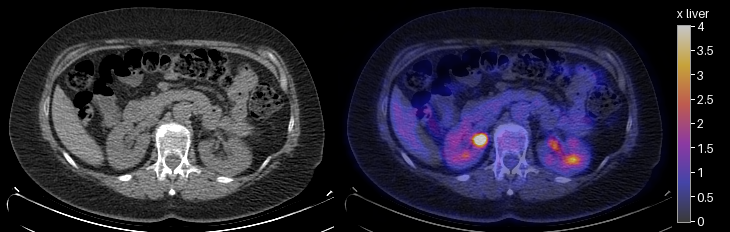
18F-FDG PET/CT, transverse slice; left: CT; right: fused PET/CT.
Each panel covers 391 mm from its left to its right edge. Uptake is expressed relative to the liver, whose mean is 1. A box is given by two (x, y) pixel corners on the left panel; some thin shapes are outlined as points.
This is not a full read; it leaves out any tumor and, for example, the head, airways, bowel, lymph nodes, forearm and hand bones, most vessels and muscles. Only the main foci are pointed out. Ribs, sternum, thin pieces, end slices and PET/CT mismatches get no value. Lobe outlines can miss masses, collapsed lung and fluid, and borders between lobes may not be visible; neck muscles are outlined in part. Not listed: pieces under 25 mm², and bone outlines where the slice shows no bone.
Abdominal level.
Structures:
- Left kidney: (198, 138)-(251, 174); mean uptake 1.6 times the liver's
- Right kidney: (106, 121)-(149, 169); mean uptake 1.6 times the liver's
- Liver: (51, 87)-(103, 164); here 0.8 times the whole liver's mean
- Aorta: (173, 102)-(191, 119); mean uptake 0.9 times the liver's
- Inferior vena cava: (140, 110)-(160, 123)
- Left deep back muscles: (179, 175)-(222, 199); mean uptake 0.4 times the liver's
- Right deep back muscles: (120, 174)-(166, 197); mean uptake 0.5 times the liver's
- Vertebrae (parts of two levels): (150, 124)-(199, 179) and (169, 190)-(173, 194); mean uptake 1.0 times the liver's
- Right ribs: (44, 103)-(47, 114) and (64, 153)-(76, 167) and (119, 175)-(130, 180)
- Left ribs: (289, 118)-(293, 130) and (261, 157)-(269, 168) and (217, 177)-(231, 182)
On PET there is increased uptake at (212, 141)-(221, 150) and (226, 154)-(241, 164), in or next to the left kidney (brightest of these: peak uptake 3.5 times the liver's mean). Increased uptake in or close to the right kidney lies at (124, 153)-(130, 157) and (133, 133)-(149, 147); brightest of these: peak above 4 times the liver's mean, the top of the scale.